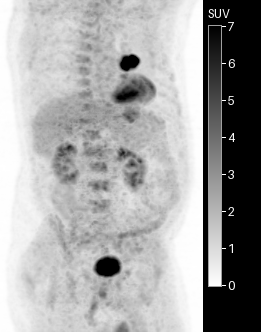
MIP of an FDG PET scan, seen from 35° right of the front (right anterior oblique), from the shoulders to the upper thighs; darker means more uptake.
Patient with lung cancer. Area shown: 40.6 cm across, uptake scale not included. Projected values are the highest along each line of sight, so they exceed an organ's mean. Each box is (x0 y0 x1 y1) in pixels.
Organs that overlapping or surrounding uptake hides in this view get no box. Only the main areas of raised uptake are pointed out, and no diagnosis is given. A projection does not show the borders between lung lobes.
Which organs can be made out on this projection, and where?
[{"structure": "heart", "location": "(82 64 159 110)", "uptake": "peak over SUV 7, where the scale ends"}, {"structure": "liver", "location": "(30 88 137 167)", "uptake": "projected value about SUV 2.4"}, {"structure": "spleen", "location": "(103 104 167 155)", "uptake": "projected value about SUV 2.1"}, {"structure": "right kidney", "location": "(48 137 85 189)", "uptake": "peak SUV 6.2 in this picture"}, {"structure": "left kidney", "location": "(112 142 150 195)", "uptake": "peak SUV 6.4 in this picture"}, {"structure": "urinary bladder", "location": "(91 254 123 284)", "uptake": "peak over SUV 7, where the scale ends"}]
A focus of increased uptake lies in the left lung field, in or next to the left lower lobe, at (116 53 141 72); peak over SUV 7, where the scale ends.